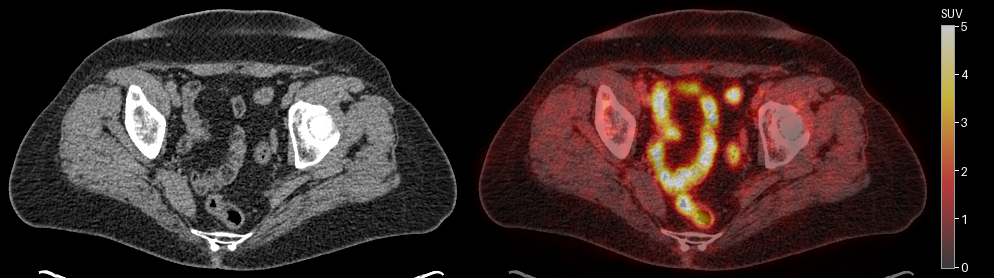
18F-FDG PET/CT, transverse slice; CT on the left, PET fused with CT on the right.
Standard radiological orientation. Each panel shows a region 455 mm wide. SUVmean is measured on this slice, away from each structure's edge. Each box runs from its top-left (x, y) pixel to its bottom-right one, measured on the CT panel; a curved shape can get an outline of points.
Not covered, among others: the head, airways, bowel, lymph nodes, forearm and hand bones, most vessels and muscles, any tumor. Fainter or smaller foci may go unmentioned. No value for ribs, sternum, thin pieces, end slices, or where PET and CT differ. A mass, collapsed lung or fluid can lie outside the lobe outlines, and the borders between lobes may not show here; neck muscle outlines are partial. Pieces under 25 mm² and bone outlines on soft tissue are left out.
Pelvis.
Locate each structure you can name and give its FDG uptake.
[{"structure": "left external iliac or femoral artery", "location": "(289, 82) to (302, 92)"}, {"structure": "right external iliac or femoral artery", "location": "(166, 80) to (176, 92)"}, {"structure": "left external iliac or femoral vein", "location": "(281, 90) to (293, 107)"}, {"structure": "right external iliac or femoral vein", "location": "(172, 91) to (180, 107)"}, {"structure": "left gluteus maximus", "location": "outline (384, 166) (388, 166) (391, 173) (391, 184) (385, 192) (338, 204) (283, 235) (261, 235) (261, 228) (272, 214) (310, 188)", "uptake": "SUVmean 0.7"}, {"structure": "right gluteus maximus", "location": "outline (69, 159) (106, 163) (148, 183) (182, 220) (188, 235) (175, 235) (131, 202) (73, 181) (63, 167)", "uptake": "SUVmean 0.7"}, {"structure": "left gluteus medius", "location": "(323, 114) to (390, 175)", "uptake": "SUVmean 0.9"}, {"structure": "right gluteus medius", "location": "(63, 96) to (123, 162)", "uptake": "SUVmean 0.9"}, {"structure": "left gluteus minimus", "location": "outline (357, 106) (365, 108) (359, 136) (337, 161) (323, 167) (346, 133)", "uptake": "SUVmean 1.0"}, {"structure": "right gluteus minimus", "location": "(101, 90) to (137, 152)", "uptake": "SUVmean 1.1"}, {"structure": "left iliopsoas", "location": "(298, 77) to (349, 102)", "uptake": "SUVmean 1.1"}, {"structure": "right iliopsoas", "location": "(118, 70) to (168, 112)", "uptake": "SUVmean 1.0"}, {"structure": "left ilium and acetabulum", "location": "(289, 100) to (339, 169)", "uptake": "SUVmean 0.9"}, {"structure": "right ilium", "location": "(126, 85) to (165, 158)", "uptake": "SUVmean 1.3"}, {"structure": "sacrum", "location": "(192, 230) to (251, 250)", "uptake": "SUVmean 0.7"}, {"structure": "left femur", "location": "(310, 114) to (335, 138)"}]
There is also increased uptake at (208, 196) to (222, 212) (peak above SUV 5, the top of the scale), outside the named organs. Uptake is also increased at (181, 135) to (245, 189), (183, 90) to (196, 119), (233, 100) to (246, 124), (258, 90) to (268, 99) and (198, 129) to (206, 135) (highest among them: peak above SUV 5, the top of the scale).